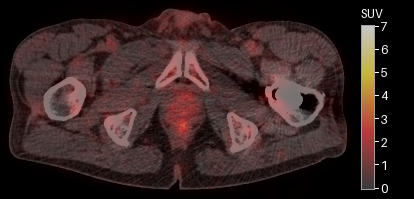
18F-FDG PET/CT, axial slice; PET fused with CT.
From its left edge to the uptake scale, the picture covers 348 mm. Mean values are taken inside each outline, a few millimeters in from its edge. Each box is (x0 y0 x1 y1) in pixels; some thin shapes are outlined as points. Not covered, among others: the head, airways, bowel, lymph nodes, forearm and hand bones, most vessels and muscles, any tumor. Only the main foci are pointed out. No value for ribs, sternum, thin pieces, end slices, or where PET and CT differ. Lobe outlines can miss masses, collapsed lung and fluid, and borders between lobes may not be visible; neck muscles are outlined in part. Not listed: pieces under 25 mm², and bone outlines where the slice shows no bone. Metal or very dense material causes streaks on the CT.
Pelvis.
| Structure | Location | Uptake |
|---|---|---|
| left gluteus maximus | (199 126 335 174) | SUVmean 0.4 |
| right gluteus maximus | (29 123 159 171) | SUVmean 0.4 |
| left iliopsoas | (266 63 275 70) | - |
| right iliopsoas | (71 58 90 79) | SUVmean 0.7 |
| left ischium | (226 112 256 151) | SUVmean 0.9 |
| left pubic bone | (185 51 208 93) | SUVmean 1.3 |
| right ischium | (105 109 136 145) | SUVmean 0.7 |
| right pubic bone | (156 51 181 90) | SUVmean 1.3 |
| left femur | (265 80 322 126) | SUVmean 0.4 |
| right femur | (43 77 85 120) | SUVmean 0.6 |